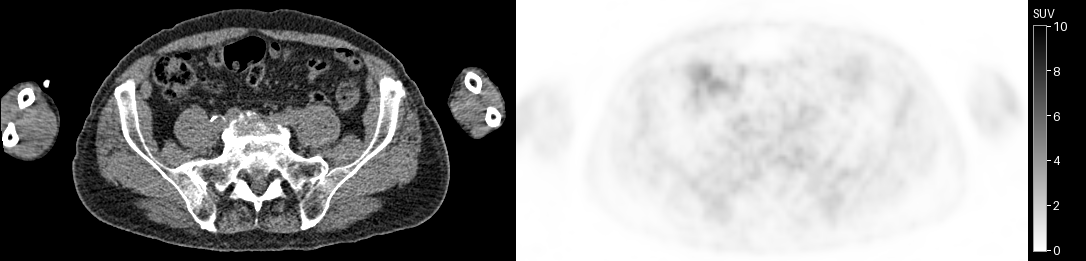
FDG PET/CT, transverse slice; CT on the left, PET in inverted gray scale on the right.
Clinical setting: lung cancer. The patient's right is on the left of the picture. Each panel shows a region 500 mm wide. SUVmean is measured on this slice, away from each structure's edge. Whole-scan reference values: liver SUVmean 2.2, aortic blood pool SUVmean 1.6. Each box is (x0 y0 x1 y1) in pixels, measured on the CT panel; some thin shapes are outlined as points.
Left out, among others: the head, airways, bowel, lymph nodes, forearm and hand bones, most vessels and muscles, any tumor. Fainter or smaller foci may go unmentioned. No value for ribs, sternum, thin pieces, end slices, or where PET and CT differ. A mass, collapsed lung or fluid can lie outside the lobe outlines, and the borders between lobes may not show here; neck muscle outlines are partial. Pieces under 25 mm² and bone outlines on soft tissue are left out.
Pelvis.
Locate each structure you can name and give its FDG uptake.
| Structure | Location | Uptake |
|---|---|---|
| left iliac artery | (286 110 299 124) | - |
| right iliac artery | (211 114 223 121) | - |
| left iliac vein | (266 113 290 126) | - |
| right iliac vein | (212 119 225 132) | - |
| left deep back muscles | (263 201 296 232) | SUVmean 0.7 |
| right deep back muscles | (220 202 251 232) | SUVmean 0.5 |
| left gluteus maximus | (328 199 379 226) | SUVmean 0.5 |
| right gluteus maximus | (134 199 188 229) | SUVmean 0.5 |
| left gluteus medius | (338 116 417 198) | SUVmean 0.7 |
| right gluteus medius | (95 131 182 203) | SUVmean 0.7 |
| right gluteus minimus | (111 107 120 136) | - |
| left psoas | (294 105 339 146) | SUVmean 0.7 |
| left iliacus | outline 374,94 379,97 380,109 370,144 348,160 334,160 329,153 332,148 363,129 363,117 | SUVmean 0.7 |
| right iliopsoas | (138 105 214 164) | SUVmean 0.6 |
| left ilium | outline 385,76 399,81 404,91 399,99 396,127 390,141 336,188 317,223 301,229 300,204 318,183 318,177 326,170 351,164 371,144 380,121 380,79 | SUVmean 1.2 |
| right ilium | outline 127,79 134,82 137,120 146,146 169,168 188,164 191,175 205,187 216,208 214,232 201,227 177,188 127,143 115,96 115,88 | SUVmean 1.2 |
| sacrum | (189 133 327 190) and (231 181 282 210) | SUVmean 1.4 |